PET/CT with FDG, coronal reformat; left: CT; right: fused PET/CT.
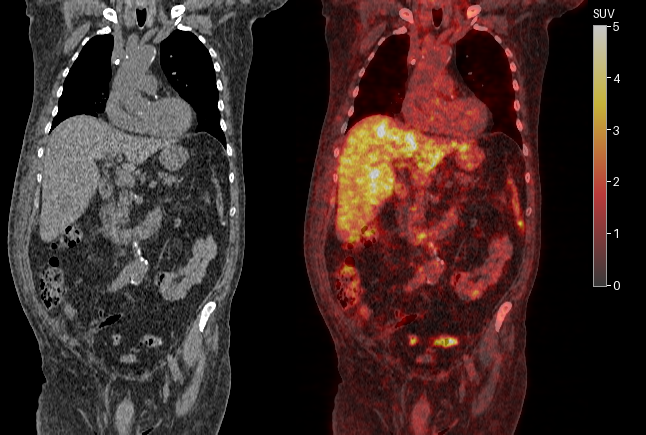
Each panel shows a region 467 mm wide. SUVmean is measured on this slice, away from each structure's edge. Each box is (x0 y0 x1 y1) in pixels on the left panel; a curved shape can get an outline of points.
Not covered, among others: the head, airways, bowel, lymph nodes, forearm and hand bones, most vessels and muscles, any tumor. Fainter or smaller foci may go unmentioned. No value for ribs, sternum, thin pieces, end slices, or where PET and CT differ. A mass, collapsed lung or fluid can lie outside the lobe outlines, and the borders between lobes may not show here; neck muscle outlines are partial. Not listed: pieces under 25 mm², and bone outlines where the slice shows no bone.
The plane lies in the middle of the trunk.
Liver, (39 114 170 241), SUVmean about 3.0 outside the foci. Left lower lobe (196 107 225 147): SUVmean about 0.4. The right lower lobe is at outline 64,105 84,107 88,111 95,112 95,115 90,115 89,113 69,115 51,128 59,107, SUVmean about 0.5. Right middle lobe (59 84 108 111): SUVmean about 0.5. The left upper lobe is at (161 30 217 113), SUVmean about 0.4. The right upper lobe is at (64 36 112 85), SUVmean about 0.4. Pancreas (113 184 128 224) and (157 171 181 185): SUVmean about 1.6. The stomach is at (159 144 188 170), SUVmean about 2.1. Left thyroid lobe, (146 0 155 27), SUVmean about 1.0. Right thyroid lobe, (124 0 135 25), SUVmean about 1.5. Myocardium outline 163,96 181,97 191,109 191,125 181,136 166,138 165,136 152,134 143,119 148,118 163,131 176,131 183,125 185,112 179,102 169,100 157,106 151,104 153,99: SUVmean about 1.2. Right atrium, (104 92 134 130), SUVmean about 1.4. Left ventricle, (144 101 184 130), SUVmean about 1.6. The right ventricle is at (133 118 150 134), SUVmean about 1.4. Aorta, (113 45 154 110) and (131 257 147 273) and (134 242 136 248), SUVmean about 1.4. The left external iliac or femoral artery is at (168 354 178 378). Left common iliac artery, (131 270 142 284), SUVmean about 1.2. Right iliac artery (110 266 134 290): SUVmean about 1.4. The portal and splenic vein is at (116 171 134 186) and (149 180 155 186) and (107 154 115 158), SUVmean about 1.9. The pulmonary artery is at (139 75 155 93), SUVmean about 1.6. The left gluteus minimus is at (207 319 209 323). Left iliopsoas (182 313 199 365): SUVmean about 0.7. The left ilium is at (199 302 214 331), SUVmean about 1.9. The left clavicle is at (171 6 183 16), SUVmean about 1.9. Right clavicle, (104 9 116 21), SUVmean about 1.7. Right ribs: (97 26 109 35) and (82 37 87 44) and (72 52 77 61) and (63 67 68 76) and (57 86 61 96) and (52 107 56 115) and (45 124 50 132) and (38 148 42 156) and (37 174 40 181). Left ribs: (177 24 190 31) and (198 36 204 42) and (208 49 215 57) and (213 64 219 70) and (216 81 221 91) and (218 101 222 110) and (220 120 225 130) and (227 144 230 155) and (229 172 232 181) and (229 206 234 215).
There is a focus of increased uptake in the liver (peak over SUV 5, where the scale ends), at (81 126 88 136). Focal uptake in the liver, at (73 169 82 177): peak over SUV 5, where the scale ends. There is a focus of increased uptake in the liver (peak SUV 4.9 in this picture), at (76 184 78 186).